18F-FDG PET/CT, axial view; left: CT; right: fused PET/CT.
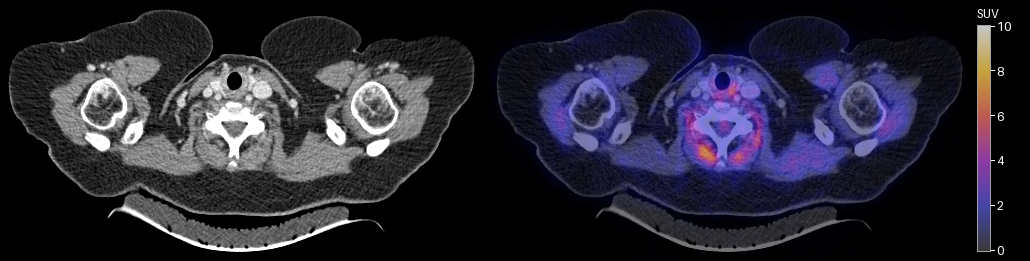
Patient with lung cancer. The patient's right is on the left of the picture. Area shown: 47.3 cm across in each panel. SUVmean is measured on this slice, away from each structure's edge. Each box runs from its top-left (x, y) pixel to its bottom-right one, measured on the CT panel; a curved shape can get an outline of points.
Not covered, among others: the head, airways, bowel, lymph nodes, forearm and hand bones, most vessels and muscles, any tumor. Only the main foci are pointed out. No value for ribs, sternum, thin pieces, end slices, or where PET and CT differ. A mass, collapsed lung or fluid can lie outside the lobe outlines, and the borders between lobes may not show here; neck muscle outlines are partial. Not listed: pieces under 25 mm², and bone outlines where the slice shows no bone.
Middle of the neck.
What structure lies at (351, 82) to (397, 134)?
Left humerus, mean SUV 0.8.
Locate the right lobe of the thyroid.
At (210, 78) to (222, 92).
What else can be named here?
Right paraspinal muscles (part): (197, 140) to (222, 162); overlapped by the focus
Right scapula: (86, 132) to (109, 150); mean SUV 1.2
Left paraspinal muscles (part): (242, 143) to (265, 165)
Left lobe of the thyroid: (248, 76) to (255, 83)
Right clavicle: (122, 122) to (142, 142); mean SUV 1.1
Right humerus: (81, 78) to (126, 130); mean SUV 0.9
Left scapula: (367, 138) to (388, 155); mean SUV 1.3
Cervical vertebrae (parts of two levels): (226, 103) to (239, 107) and (206, 108) to (262, 156)
Left clavicle: (326, 120) to (345, 143); mean SUV 1.3
There is a focus of increased uptake at the edge of the right paraspinal muscles (SUV up to 7.2 here), at (210, 142) to (228, 162). A focus of increased uptake lies in the left paraspinal muscles, at (246, 152) to (255, 162); SUV up to 5.8 here. A focus of increased uptake lies in the middle of the neck, near the midline, in front of the spine, at (240, 86) to (247, 95); SUV up to 5.3 here. Focal uptake in the middle of the neck, left of the midline, next to the left paraspinal muscles, at (266, 130) to (271, 146): SUV up to 4.9 here.